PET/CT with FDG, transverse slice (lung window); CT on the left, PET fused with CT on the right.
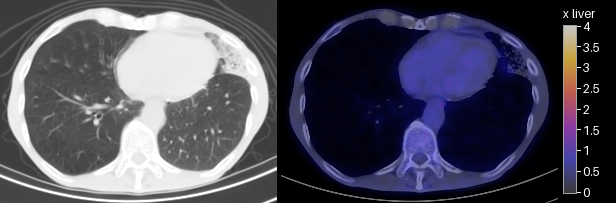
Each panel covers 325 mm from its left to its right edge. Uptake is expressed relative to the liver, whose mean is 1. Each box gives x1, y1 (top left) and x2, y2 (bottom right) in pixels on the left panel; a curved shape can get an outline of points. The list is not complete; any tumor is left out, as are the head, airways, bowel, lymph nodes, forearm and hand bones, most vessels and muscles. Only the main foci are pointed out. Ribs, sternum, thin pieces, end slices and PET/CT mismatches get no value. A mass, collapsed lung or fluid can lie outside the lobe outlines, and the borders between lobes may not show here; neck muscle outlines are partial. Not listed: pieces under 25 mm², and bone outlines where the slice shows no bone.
Thoracic level.
On this slice:
- Lower lobe of the left lung: x1=157 y1=71 x2=251 y2=170; about 0.2 x liver
- Lower lobe of the right lung: x1=24 y1=76 x2=143 y2=174; about 0.2 x liver
- Middle lobe of the right lung: x1=25 y1=20 x2=146 y2=88; about 0.1 x liver
- Upper lobe of the left lung: x1=215 y1=58 x2=225 y2=70
- Heart muscle: outline 195,40 204,41 213,48 215,68 203,88 191,96 176,98 169,93 170,90 176,93 186,92 204,78 210,62 208,52 203,47 195,46 158,75 156,69 175,50
- Left atrium: x1=145 y1=78 x2=167 y2=93
- Right atrium: x1=117 y1=50 x2=153 y2=92; about 0.8 x liver
- Left ventricle: x1=159 y1=47 x2=209 y2=92; about 0.7 x liver
- Right ventricle: x1=136 y1=33 x2=194 y2=70; about 0.7 x liver
- Aorta: x1=141 y1=103 x2=163 y2=128; about 0.8 x liver
- Left paraspinal muscles: x1=143 y1=174 x2=188 y2=189; about 0.4 x liver
- Right paraspinal muscles: x1=94 y1=173 x2=133 y2=188; about 0.4 x liver
- Sternum: x1=129 y1=18 x2=150 y2=29
- Vertebrae (parts of two levels): x1=115 y1=122 x2=161 y2=177 and x1=135 y1=171 x2=142 y2=189; about 0.8 x liver
- Right ribs: x1=41 y1=27 x2=55 y2=41 and x1=20 y1=62 x2=29 y2=80 and x1=19 y1=95 x2=23 y2=112 and x1=22 y1=124 x2=28 y2=143 and x1=95 y1=155 x2=122 y2=174 and x1=43 y1=162 x2=65 y2=180
- Left ribs: x1=224 y1=36 x2=240 y2=48 and x1=246 y1=60 x2=256 y2=75 and x1=251 y1=87 x2=256 y2=102 and x1=246 y1=115 x2=251 y2=133 and x1=155 y1=153 x2=179 y2=172 and x1=201 y1=155 x2=231 y2=175